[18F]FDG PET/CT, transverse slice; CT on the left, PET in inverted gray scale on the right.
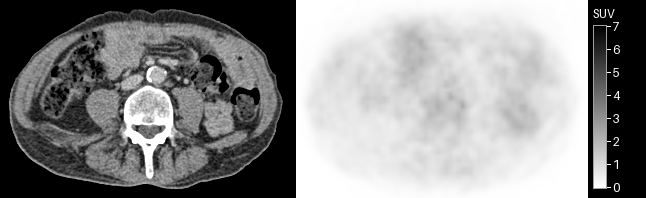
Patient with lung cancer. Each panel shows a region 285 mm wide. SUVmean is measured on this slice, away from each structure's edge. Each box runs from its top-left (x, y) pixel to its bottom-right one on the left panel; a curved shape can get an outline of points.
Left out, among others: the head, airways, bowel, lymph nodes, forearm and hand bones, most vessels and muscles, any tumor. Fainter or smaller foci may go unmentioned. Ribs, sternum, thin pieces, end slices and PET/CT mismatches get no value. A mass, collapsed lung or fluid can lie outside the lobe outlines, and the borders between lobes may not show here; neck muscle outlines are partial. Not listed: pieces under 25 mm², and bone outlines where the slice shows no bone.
Abdominal level.
| Structure | Location | Uptake |
|---|---|---|
| aorta | (147, 66) to (166, 82) | SUVmean about 1.2 |
| inferior vena cava | (122, 75) to (143, 89) | - |
| left deep back muscles | (156, 144) to (204, 180) | SUVmean about 0.9 |
| right deep back muscles | (87, 144) to (141, 180) | SUVmean about 0.8 |
| left psoas | (176, 87) to (201, 131) | SUVmean about 0.9 |
| right psoas | (88, 89) to (120, 126) | SUVmean about 1.0 |
| vertebra | (122, 86) to (177, 177) | SUVmean about 1.6 |